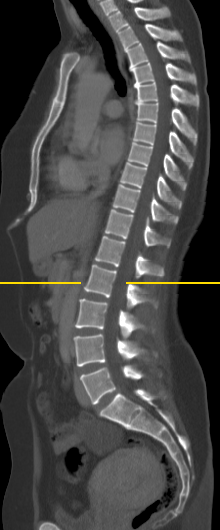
The yellow line on this side view shows where the following axial slice lies.
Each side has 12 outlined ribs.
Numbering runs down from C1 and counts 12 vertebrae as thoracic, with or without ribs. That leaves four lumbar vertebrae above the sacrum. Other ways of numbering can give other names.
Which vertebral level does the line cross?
The slice is at L1.
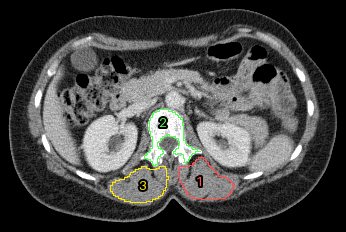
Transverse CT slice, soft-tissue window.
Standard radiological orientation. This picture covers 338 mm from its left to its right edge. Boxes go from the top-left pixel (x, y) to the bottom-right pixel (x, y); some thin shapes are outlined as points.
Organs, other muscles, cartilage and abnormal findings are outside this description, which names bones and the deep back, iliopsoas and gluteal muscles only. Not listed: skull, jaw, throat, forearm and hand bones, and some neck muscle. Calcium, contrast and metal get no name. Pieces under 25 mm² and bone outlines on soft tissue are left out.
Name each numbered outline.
1: left deep back muscles
2: L1 vertebra
3: right deep back muscles
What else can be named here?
Part of T12: (178, 155) to (182, 161)
Left 8th rib: (296, 69) to (305, 81)
Left 9th rib: (309, 102) to (312, 114)
Left 10th rib: (290, 146) to (300, 159)
Left 11th rib: (244, 172) to (260, 178)
Right 9th rib: (35, 92) to (40, 105)
Right 10th rib: (42, 137) to (49, 151)
Right 11th rib: (78, 171) to (94, 179)
Left psoas: (187, 126) to (195, 139)
Right psoas: (141, 134) to (148, 148)